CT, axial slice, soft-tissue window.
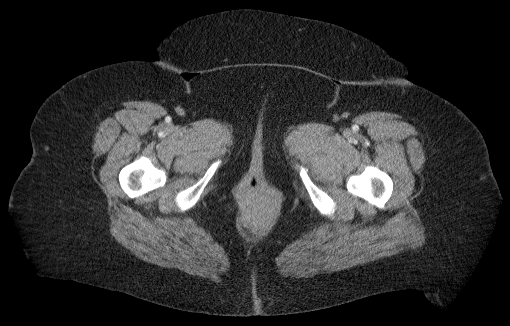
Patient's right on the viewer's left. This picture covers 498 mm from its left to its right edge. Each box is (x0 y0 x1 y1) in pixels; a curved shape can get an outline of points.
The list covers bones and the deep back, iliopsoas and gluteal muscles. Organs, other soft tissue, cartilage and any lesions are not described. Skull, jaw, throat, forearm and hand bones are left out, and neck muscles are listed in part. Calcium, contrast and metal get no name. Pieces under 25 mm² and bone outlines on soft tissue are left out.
Pelvic level.
Anatomy:
Left inferior pubic (ischiopubic) ramus and ischium: outline 301,168 305,169 312,184 332,200 334,212 326,215 313,204 299,175
Right inferior pubic (ischiopubic) ramus and ischium: outline 218,160 214,173 201,189 197,201 182,210 176,204 176,196 195,185
Left femur: (347 166 392 206)
Right femur: (119 157 165 197)
Left gluteus maximus: (281 211 417 276)
Right gluteus maximus: (112 206 225 276)